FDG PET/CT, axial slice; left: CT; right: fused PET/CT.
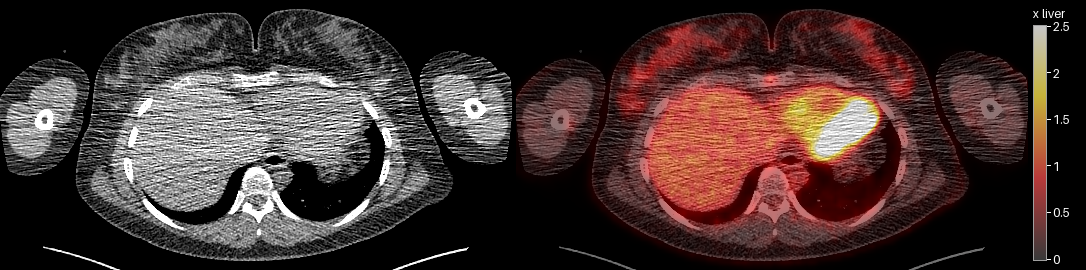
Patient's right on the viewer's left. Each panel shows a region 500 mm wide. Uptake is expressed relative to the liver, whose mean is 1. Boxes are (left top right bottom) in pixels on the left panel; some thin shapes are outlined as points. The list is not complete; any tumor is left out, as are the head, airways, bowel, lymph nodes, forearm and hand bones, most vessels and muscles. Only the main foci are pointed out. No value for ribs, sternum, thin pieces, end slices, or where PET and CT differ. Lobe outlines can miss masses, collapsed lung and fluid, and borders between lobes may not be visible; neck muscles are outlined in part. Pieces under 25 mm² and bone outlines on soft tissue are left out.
Lower chest and upper abdomen.
Outlined structures:
- Liver: (135 86 263 208); here 1.0 times the whole liver's mean
- Left lower lobe: (281 132 384 220); mean uptake 0.3 times the liver's
- Right lower lobe: outline 245,165 249,165 241,175 234,201 215,219 189,224 167,216 149,201 151,197 166,208 181,211 205,208 218,199 232,172
- Left upper lobe: (367 123 378 131)
- Myocardium: (294 95 362 157); above 2.5 times the liver's mean, the top of the scale
- Left ventricle: (321 104 354 134); above 2.5 times the liver's mean, the top of the scale
- Right ventricle: (255 86 333 132); mean uptake 1.4 times the liver's
- Aorta: (273 168 292 187); mean uptake 0.8 times the liver's
- Inferior vena cava: (238 143 261 162); mean uptake 0.9 times the liver's
- Left deep back muscles: (263 214 307 240); mean uptake 0.3 times the liver's
- Right deep back muscles: (214 214 254 242); mean uptake 0.2 times the liver's
- Left humerus: (464 98 485 118); mean uptake 0.2 times the liver's
- Right humerus: (35 109 53 130); mean uptake 0.3 times the liver's
- Sternum: (241 74 270 86)
- Vertebrae (parts of two levels): (243 167 271 186) and (264 198 273 208) and (243 207 271 222)
- Right ribs: (174 78 188 86) and (138 98 153 114) and (129 127 137 145) and (124 158 131 180) and (229 192 243 214) and (143 200 177 226)
- Left ribs: (320 78 331 85) and (363 101 377 117) and (383 127 390 145) and (380 160 388 183) and (272 192 298 219) and (335 200 368 225)